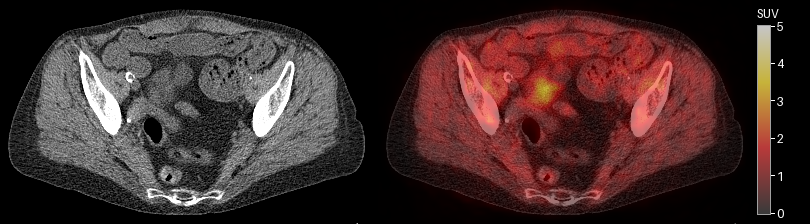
[18F]FDG PET/CT, transverse slice; CT on the left, PET fused with CT on the right.
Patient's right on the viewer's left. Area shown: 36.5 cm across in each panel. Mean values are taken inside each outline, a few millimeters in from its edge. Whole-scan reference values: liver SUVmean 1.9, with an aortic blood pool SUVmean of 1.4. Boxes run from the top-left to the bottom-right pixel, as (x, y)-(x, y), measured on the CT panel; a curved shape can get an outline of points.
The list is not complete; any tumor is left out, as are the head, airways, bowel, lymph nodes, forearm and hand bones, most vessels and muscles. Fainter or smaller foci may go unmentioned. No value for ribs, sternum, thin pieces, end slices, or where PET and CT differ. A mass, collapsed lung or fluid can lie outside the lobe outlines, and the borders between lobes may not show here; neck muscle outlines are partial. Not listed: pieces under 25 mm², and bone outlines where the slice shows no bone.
Pelvic level.
The left external iliac artery is at (246, 74)-(253, 79). The right external iliac artery is at (125, 72)-(133, 82). Left external iliac vein: (237, 78)-(247, 94). The right external iliac vein is at (131, 78)-(139, 90). Left gluteus maximus outline (323, 128) (332, 131) (332, 143) (324, 151) (262, 177) (241, 193) (229, 193) (229, 186) (251, 161): SUVmean about 0.9. Right gluteus maximus outline (42, 118) (85, 146) (104, 152) (132, 172) (144, 189) (144, 196) (136, 196) (110, 177) (46, 154) (40, 147): SUVmean about 0.8. The left gluteus medius is at outline (316, 60) (324, 63) (332, 78) (332, 123) (329, 127) (270, 143) (283, 126) (310, 102) (314, 91) (311, 61), SUVmean about 1.0. Right gluteus medius, outline (52, 55) (61, 58) (62, 83) (68, 99) (104, 147) (75, 131) (54, 125) (40, 113) (46, 63), SUVmean about 1.1. The left gluteus minimus is at outline (305, 60) (310, 61) (310, 71) (304, 102) (289, 120) (279, 125) (293, 97) (297, 67), SUVmean about 1.1. Right gluteus minimus, outline (66, 52) (75, 57) (82, 94) (98, 125) (89, 119) (72, 97) (66, 80), SUVmean about 1.1. Left iliopsoas, outline (288, 49) (292, 49) (292, 57) (285, 61) (272, 85) (258, 99) (249, 99) (246, 94) (248, 81) (272, 66), SUVmean about 1.7. Right iliopsoas outline (85, 47) (108, 71) (122, 75) (125, 90) (121, 97) (113, 96) (103, 85): SUVmean about 1.9. Left ilium, (253, 61)-(293, 136), SUVmean about 1.7. Right ilium, (79, 51)-(121, 134), SUVmean about 1.6. Sacrum, (146, 189)-(222, 205), SUVmean about 0.6.